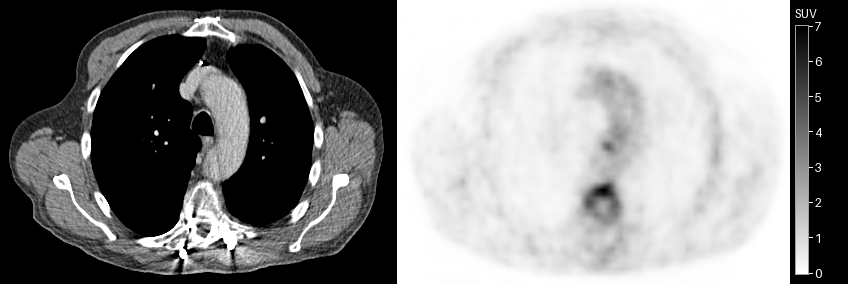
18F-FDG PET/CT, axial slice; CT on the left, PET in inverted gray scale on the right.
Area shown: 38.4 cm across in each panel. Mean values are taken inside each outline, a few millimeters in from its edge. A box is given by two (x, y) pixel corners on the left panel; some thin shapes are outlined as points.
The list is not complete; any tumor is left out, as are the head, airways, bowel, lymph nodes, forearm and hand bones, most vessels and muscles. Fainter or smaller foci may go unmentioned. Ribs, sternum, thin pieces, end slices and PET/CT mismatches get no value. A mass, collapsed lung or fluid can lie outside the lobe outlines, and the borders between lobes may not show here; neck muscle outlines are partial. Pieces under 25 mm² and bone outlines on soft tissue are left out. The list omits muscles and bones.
Thoracic level.
Structures:
Left lower lobe: (224, 182)-(287, 223); SUVmean about 0.7
Right lower lobe: outline (181, 202) (178, 216) (172, 227) (164, 232) (148, 235)
Left upper lobe: (227, 47)-(312, 209); SUVmean about 0.5
Right upper lobe: (91, 36)-(204, 233); SUVmean about 0.4
Aorta: (204, 76)-(249, 179); SUVmean about 1.9
Focal uptake at the edge of the spine, at (190, 184)-(220, 206): peak over SUV 7, where the scale ends.